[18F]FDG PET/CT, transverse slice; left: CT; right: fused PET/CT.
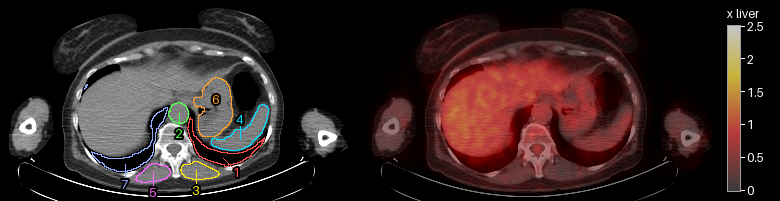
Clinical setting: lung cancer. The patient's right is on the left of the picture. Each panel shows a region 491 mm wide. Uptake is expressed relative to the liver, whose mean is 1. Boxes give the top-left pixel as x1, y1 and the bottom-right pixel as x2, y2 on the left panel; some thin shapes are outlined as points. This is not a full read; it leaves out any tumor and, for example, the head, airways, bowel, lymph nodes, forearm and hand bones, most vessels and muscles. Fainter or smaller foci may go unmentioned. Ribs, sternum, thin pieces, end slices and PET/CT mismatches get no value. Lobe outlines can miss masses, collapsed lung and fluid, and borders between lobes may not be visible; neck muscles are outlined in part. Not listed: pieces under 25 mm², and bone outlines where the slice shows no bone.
Level of the lung bases and upper abdomen.
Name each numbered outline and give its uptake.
1: left lower lobe
2: aorta, mean uptake 0.8 times the liver's
3: left deep back muscles, mean uptake 0.2 times the liver's
4: spleen, mean uptake 0.5 times the liver's
5: right deep back muscles, mean uptake 0.3 times the liver's
6: stomach, mean uptake 0.7 times the liver's
7: right lower lobe, mean uptake 0.5 times the liver's
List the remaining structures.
Liver: x1=79 y1=65 x2=214 y2=155; mean uptake on this slice 1.0 times the whole liver's mean
Right middle lobe: outline 110,65 116,65 118,68 104,73 91,83 86,83 89,77 96,71
Inferior vena cava: x1=151 y1=97 x2=166 y2=107
Left humerus: x1=318 y1=130 x2=336 y2=145; mean uptake 0.1 times the liver's
Right humerus: x1=20 y1=118 x2=35 y2=133; mean uptake 0.2 times the liver's
Vertebrae (parts of two levels): x1=157 y1=123 x2=189 y2=164 and x1=164 y1=156 x2=184 y2=177; mean uptake 0.7 times the liver's
Right ribs: x1=87 y1=69 x2=95 y2=76 and x1=77 y1=90 x2=81 y2=98 and x1=73 y1=115 x2=76 y2=128 and x1=155 y1=144 x2=159 y2=153 and x1=85 y1=148 x2=96 y2=162 and x1=122 y1=171 x2=135 y2=175
Left ribs: x1=243 y1=57 x2=253 y2=63 and x1=261 y1=75 x2=266 y2=83 and x1=269 y1=93 x2=273 y2=102 and x1=265 y1=126 x2=271 y2=141 and x1=189 y1=143 x2=193 y2=151 and x1=225 y1=164 x2=241 y2=169